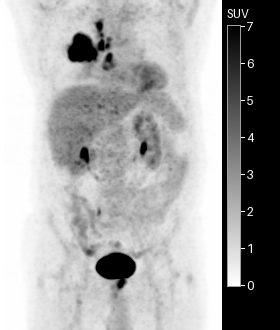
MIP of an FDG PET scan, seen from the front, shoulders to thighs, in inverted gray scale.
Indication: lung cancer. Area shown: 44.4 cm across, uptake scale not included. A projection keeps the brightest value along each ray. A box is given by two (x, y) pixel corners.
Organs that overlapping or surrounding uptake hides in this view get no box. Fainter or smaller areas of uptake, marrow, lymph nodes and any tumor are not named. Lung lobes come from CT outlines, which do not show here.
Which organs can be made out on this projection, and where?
Heart (93, 52)-(169, 94): peak SUV 5.4 in this picture. The liver is at (45, 83)-(160, 183), projected value about SUV 3.1. Spleen (137, 88)-(188, 138): projected value about SUV 2.3. The left kidney is at (128, 109)-(165, 177), peak above SUV 7, the top of the scale. Right kidney, (60, 119)-(98, 186), peak above SUV 7, the top of the scale. Urinary bladder (94, 251)-(136, 281): peak above SUV 7, the top of the scale.
Increased uptake in the chest, right of the midline covers (65, 17)-(112, 66) (peak above SUV 7, the top of the scale).
Further areas of uptake project over the abdomen or pelvis at (115, 278)-(126, 291) and (84, 248)-(93, 255); brightest of these: peak above SUV 7, the top of the scale.